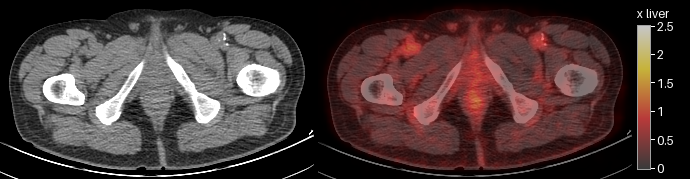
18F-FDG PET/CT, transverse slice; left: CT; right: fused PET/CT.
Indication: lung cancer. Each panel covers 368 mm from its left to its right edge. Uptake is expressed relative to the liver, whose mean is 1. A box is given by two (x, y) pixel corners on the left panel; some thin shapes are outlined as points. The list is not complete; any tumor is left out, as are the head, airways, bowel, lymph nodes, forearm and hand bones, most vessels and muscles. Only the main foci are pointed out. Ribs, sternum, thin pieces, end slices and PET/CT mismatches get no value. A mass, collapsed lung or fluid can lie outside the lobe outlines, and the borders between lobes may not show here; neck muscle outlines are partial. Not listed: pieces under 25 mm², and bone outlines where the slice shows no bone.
Pelvis.
Left gluteus maximus (179, 105)-(270, 151): about 0.3 x liver. Right gluteus maximus (45, 115)-(139, 152): about 0.3 x liver. Left iliopsoas muscle, (228, 47)-(247, 66), about 0.3 x liver. Right iliopsoas muscle at (71, 62)-(81, 76). The left ischiopubic ramus and ischium are at outline (165, 54) (182, 68) (197, 92) (218, 102) (216, 114) (207, 122) (197, 120) (194, 103) (179, 85) (165, 60), about 0.5 x liver. Right ischiopubic ramus and ischium outline (141, 62) (141, 71) (122, 101) (118, 117) (109, 124) (103, 123) (96, 114) (97, 106) (115, 96): about 0.5 x liver. Left femur (237, 64)-(279, 96): about 0.2 x liver. Right femur (42, 74)-(83, 104): about 0.3 x liver.